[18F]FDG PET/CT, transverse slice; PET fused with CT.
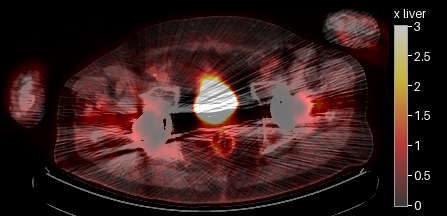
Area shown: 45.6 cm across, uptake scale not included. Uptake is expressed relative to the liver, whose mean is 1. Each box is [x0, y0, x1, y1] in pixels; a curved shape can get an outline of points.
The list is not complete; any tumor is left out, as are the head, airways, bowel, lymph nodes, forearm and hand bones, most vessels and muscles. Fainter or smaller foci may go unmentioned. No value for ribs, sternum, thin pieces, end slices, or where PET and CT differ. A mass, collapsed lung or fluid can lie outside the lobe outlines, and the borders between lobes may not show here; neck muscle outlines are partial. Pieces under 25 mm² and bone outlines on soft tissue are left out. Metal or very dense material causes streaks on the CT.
The slice passes through the pelvis.
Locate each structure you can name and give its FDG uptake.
| Structure | Location | Uptake |
|---|---|---|
| urinary bladder | [193, 73, 232, 98] | peak above 3 times the liver's mean, the top of the scale |
| left external iliac or femoral artery | [269, 61, 277, 69] | - |
| right external iliac or femoral artery | [148, 68, 156, 76] | - |
| left external iliac or femoral vein | [262, 68, 269, 77] | - |
| right external iliac or femoral vein | [157, 73, 168, 84] | - |
| left gluteus maximus | [248, 144, 332, 182] | mean uptake 0.3 times the liver's |
| right gluteus maximus | [119, 168, 203, 189] | mean uptake 0.3 times the liver's |
| right iliopsoas | [116, 71, 134, 83] | - |
| left hip bone | [251, 79, 305, 153] | mean uptake 0.3 times the liver's |
| right hip bone | [139, 85, 181, 161] | mean uptake 0.4 times the liver's |
| left femur | [270, 93, 311, 124] | mean uptake 0.1 times the liver's |
| right femur | [123, 109, 164, 149] and [83, 130, 103, 142] and [94, 148, 114, 156] | mean uptake 0.2 times the liver's |
Increased uptake in or close to the urinary bladder lies at [194, 78, 237, 123]; peak above 3 times the liver's mean, the top of the scale.